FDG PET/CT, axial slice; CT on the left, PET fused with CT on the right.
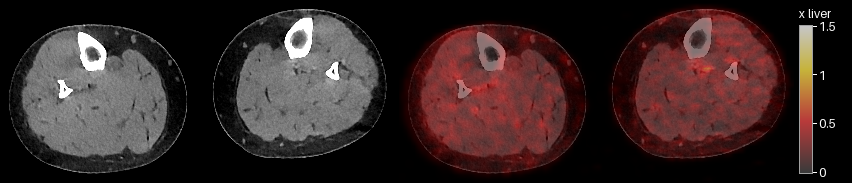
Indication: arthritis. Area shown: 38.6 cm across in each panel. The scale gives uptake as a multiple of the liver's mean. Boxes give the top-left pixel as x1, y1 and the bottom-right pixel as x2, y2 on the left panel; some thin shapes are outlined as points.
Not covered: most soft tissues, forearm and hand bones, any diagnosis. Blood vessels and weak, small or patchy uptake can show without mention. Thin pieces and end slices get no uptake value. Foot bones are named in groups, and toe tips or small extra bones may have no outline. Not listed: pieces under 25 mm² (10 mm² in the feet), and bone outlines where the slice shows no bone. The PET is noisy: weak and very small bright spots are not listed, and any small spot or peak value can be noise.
Lower legs.
The left fibula is at x1=326 y1=61 x2=339 y2=80. Right fibula: x1=59 y1=79 x2=72 y2=98. Left tibia x1=285 y1=16 x2=313 y2=58: mean uptake 0.1 times the liver's. Right tibia x1=77 y1=31 x2=105 y2=70: mean uptake 0.1 times the liver's.